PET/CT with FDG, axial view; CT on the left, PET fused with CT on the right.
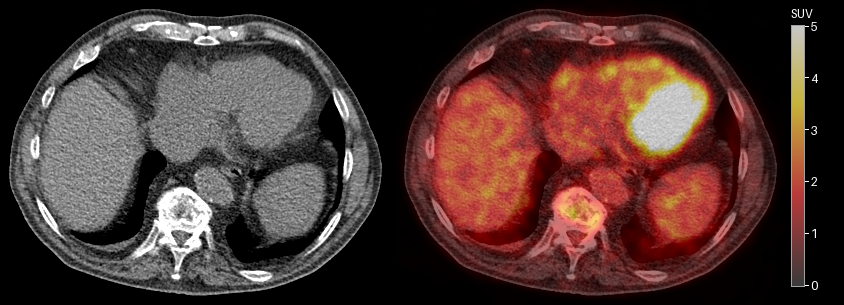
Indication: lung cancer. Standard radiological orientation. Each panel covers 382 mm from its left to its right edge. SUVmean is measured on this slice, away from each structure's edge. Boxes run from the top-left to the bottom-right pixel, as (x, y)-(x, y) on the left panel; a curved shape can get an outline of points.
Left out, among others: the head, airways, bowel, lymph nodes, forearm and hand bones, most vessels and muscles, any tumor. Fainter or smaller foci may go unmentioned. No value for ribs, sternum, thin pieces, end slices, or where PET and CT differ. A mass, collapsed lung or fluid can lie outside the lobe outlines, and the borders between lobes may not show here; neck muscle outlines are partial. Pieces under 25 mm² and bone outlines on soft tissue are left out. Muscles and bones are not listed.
Level of the lung bases and upper abdomen.
[{"structure": "liver", "location": "(41, 80)-(141, 228)", "uptake": "mean SUV 2.1"}, {"structure": "lower lobe of the left lung", "location": "outline (341, 143) (340, 197) (337, 207) (327, 214) (317, 236) (303, 250) (277, 262) (251, 265) (239, 260) (227, 240) (228, 226) (234, 225) (239, 218) (243, 217) (255, 234) (283, 238) (306, 234) (328, 213) (338, 191) (339, 155) (335, 144) and (255, 174)-(264, 179)", "uptake": "mean SUV 1.1"}, {"structure": "lower lobe of the right lung", "location": "outline (150, 152) (157, 152) (164, 158) (164, 167) (147, 186) (140, 228) (128, 237) (112, 241) (115, 233) (111, 228) (121, 225) (130, 213) (142, 161) and (78, 234)-(86, 240) and (88, 239)-(100, 243) and (102, 238)-(108, 243)", "uptake": "mean SUV 0.8"}, {"structure": "middle lobe of the right lung", "location": "(76, 63)-(92, 74)"}, {"structure": "upper lobe of the left lung", "location": "(319, 100)-(344, 143)"}, {"structure": "spleen", "location": "(255, 164)-(323, 230)", "uptake": "mean SUV 2.1"}, {"structure": "heart muscle", "location": "(225, 74)-(315, 151)", "uptake": "above the display maximum of SUV 5"}, {"structure": "right atrium", "location": "(155, 69)-(212, 145)", "uptake": "mean SUV 1.9"}, {"structure": "left ventricle", "location": "(253, 84)-(306, 131)", "uptake": "above the display maximum of SUV 5"}, {"structure": "right ventricle", "location": "(191, 55)-(292, 116)", "uptake": "mean SUV 2.4"}, {"structure": "aorta", "location": "(195, 166)-(234, 207)", "uptake": "mean SUV 1.8"}, {"structure": "IVC", "location": "(148, 118)-(195, 160)", "uptake": "mean SUV 1.8"}]